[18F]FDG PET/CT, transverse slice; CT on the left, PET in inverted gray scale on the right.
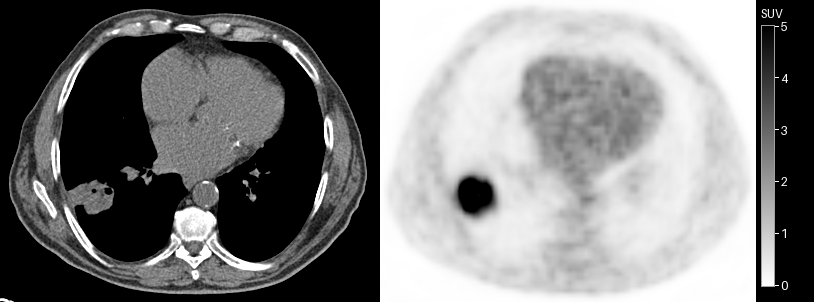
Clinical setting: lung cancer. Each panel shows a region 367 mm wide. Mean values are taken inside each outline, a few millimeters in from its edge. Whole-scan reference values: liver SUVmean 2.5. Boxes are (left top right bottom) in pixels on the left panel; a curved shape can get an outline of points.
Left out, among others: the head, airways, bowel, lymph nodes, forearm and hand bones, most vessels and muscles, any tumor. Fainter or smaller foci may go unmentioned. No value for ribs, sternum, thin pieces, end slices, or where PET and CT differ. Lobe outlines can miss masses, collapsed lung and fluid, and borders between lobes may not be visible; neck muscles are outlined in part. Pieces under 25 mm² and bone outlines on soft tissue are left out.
Chest.
Lower lobe of the left lung (218 106 323 261): mean SUV 0.5, well below the liver. The lower lobe of the right lung is at (63 148 186 261), mean SUV 0.6, well below the liver. The middle lobe of the right lung is at (61 35 182 176), mean SUV 0.3, well below the liver. Upper lobe of the left lung outline 226,42 269,43 285,51 310,78 317,105 281,128 287,110 287,94 280,77 257,57 227,47: mean SUV 0.3, well below the liver. The heart muscle is at outline 266,80 285,89 285,114 276,133 262,147 244,151 240,145 256,137 272,118 274,95 258,94 233,110 214,103, mean SUV 1.9, below the liver. Left atrium, (155 126 234 176), mean SUV 2.1, below the liver. Right atrium, (141 52 202 124), mean SUV 2.2, similar to the liver. Left ventricle (207 94 274 145): mean SUV 2.4, similar to the liver. Right ventricle, (198 55 266 102), mean SUV 1.9, below the liver. The aorta is at (192 182 219 205), mean SUV 1.9, below the liver. Left paraspinal muscles (201 260 242 281): mean SUV 1.1. The right paraspinal muscles are at (147 260 189 281), mean SUV 1.1. The right scapula is at (34 181 55 216). The sternum is at (177 24 202 31). Vertebrae (parts of three levels): (175 208 214 230) and (200 246 209 255) and (177 248 186 253) and (177 252 209 267) and (192 271 197 278). Right ribs: outline 84,55 85,59 77,71 71,90 57,113 67,78 and (52 140 60 181) and outline 66,208 92,246 94,253 109,265 95,258 81,244 67,219 and (144 235 175 265). The left ribs are at outline 293,47 313,66 319,82 315,82 309,76 303,66 297,61 297,58 291,53 and (324 119 331 150) and (312 174 326 216) and outline 214,236 219,246 232,256 254,265 268,265 263,268 247,269 228,263 212,250 211,242.
A focus of increased uptake lies in the right lung field, in or next to the lower lobe of the right lung, at (77 176 113 214); peak above the display maximum of SUV 5.